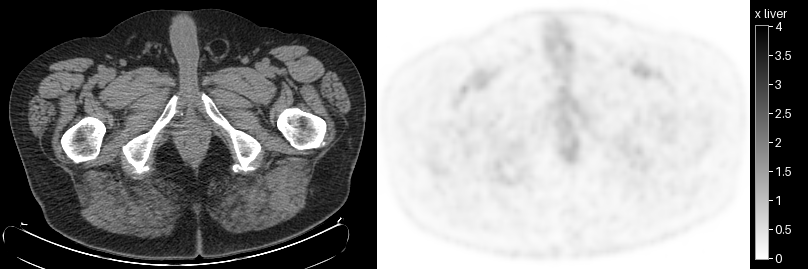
PET/CT with FDG, transverse slice; left: CT; right: PET, darker meaning more uptake.
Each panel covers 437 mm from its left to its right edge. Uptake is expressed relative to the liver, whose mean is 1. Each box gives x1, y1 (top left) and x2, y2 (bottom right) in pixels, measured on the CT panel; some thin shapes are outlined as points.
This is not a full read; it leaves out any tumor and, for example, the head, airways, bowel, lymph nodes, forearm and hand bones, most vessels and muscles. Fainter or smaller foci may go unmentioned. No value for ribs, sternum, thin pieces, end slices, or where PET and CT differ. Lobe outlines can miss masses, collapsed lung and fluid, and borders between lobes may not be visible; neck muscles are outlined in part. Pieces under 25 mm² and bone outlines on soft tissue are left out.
Pelvis.
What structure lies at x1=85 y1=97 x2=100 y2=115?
Right iliopsoas.
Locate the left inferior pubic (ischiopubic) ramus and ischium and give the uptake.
Outline 203,94 211,100 232,128 247,134 259,144 260,149 250,163 253,169 233,169 239,160 232,138 207,113 201,98; mean uptake 0.5 times the liver's.
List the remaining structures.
Left iliopsoas: x1=279 y1=87 x2=292 y2=108
Left femur: x1=277 y1=108 x2=326 y2=150; mean uptake 0.4 times the liver's
Right femur: x1=61 y1=117 x2=105 y2=162; mean uptake 0.4 times the liver's
Right gluteus maximus: x1=76 y1=173 x2=176 y2=235; mean uptake 0.2 times the liver's
Left gluteus maximus: x1=214 y1=159 x2=309 y2=230; mean uptake 0.2 times the liver's
Right inferior pubic (ischiopubic) ramus and ischium: outline 174,96 174,113 152,140 144,163 147,168 135,172 134,166 123,152 123,147 149,132; mean uptake 0.5 times the liver's